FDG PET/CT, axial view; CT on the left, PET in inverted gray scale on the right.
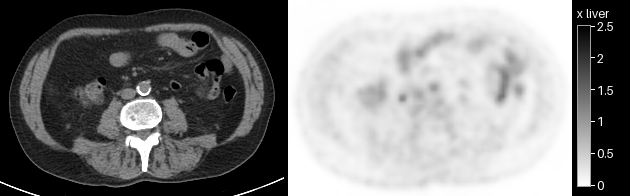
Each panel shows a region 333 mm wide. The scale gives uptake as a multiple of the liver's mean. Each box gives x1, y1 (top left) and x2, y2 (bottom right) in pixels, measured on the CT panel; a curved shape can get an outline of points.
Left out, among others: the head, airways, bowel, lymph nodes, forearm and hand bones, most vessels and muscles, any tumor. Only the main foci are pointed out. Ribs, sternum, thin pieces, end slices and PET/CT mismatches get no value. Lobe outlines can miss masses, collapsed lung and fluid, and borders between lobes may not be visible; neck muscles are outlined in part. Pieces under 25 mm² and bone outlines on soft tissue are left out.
The slice passes through the abdomen.
Outlined structures:
- Aorta: x1=137 y1=81 x2=150 y2=94
- Inferior vena cava: x1=122 y1=88 x2=135 y2=98
- Left deep back muscles: x1=151 y1=144 x2=198 y2=176; mean uptake 0.3 times the liver's
- Right deep back muscles: x1=90 y1=148 x2=139 y2=177; mean uptake 0.3 times the liver's
- Left psoas: x1=165 y1=99 x2=185 y2=132; mean uptake 0.3 times the liver's
- Right psoas: x1=97 y1=102 x2=119 y2=137; mean uptake 0.3 times the liver's
- Vertebrae (parts of two levels): x1=120 y1=100 x2=161 y2=129 and x1=131 y1=135 x2=157 y2=170 and x1=125 y1=137 x2=130 y2=145; mean uptake 0.5 times the liver's